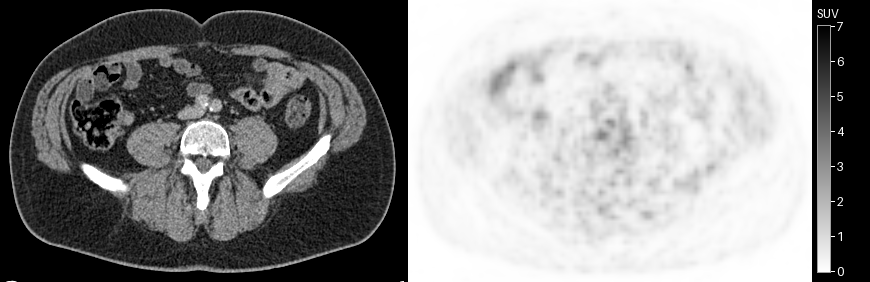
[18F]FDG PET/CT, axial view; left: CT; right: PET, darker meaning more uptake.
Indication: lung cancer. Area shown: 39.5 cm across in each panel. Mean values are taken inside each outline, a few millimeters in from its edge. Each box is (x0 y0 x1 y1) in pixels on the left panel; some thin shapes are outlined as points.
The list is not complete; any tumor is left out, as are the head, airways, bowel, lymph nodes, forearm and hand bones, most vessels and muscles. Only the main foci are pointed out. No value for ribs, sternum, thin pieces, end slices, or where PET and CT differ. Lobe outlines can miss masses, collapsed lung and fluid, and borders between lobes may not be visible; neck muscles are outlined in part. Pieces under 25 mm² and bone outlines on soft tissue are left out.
Level of the iliac crests.
Outlined structures:
- Left common iliac artery: (210 99 221 111)
- Right common iliac artery: (194 94 209 107)
- Right common iliac vein: (181 109 192 118)
- Left deep back muscles: (210 180 264 238); SUVmean 0.8
- Right deep back muscles: (134 177 195 236); SUVmean 0.8
- Left gluteus medius: (288 165 324 193)
- Left psoas: (233 117 273 162); SUVmean 0.9
- Right psoas: (128 122 176 164); SUVmean 0.8
- Left ilium: outline 326,134 331,136 327,152 268,198 265,187 269,179 299,164; SUVmean 1.2
- Right ilium: (80 164 128 192)
- Vertebra: (180 121 228 155) and outline 186,161 203,176 217,165 222,165 221,175 214,176 208,185 208,201 204,209 197,206 197,190 192,177 182,172; SUVmean 1.9